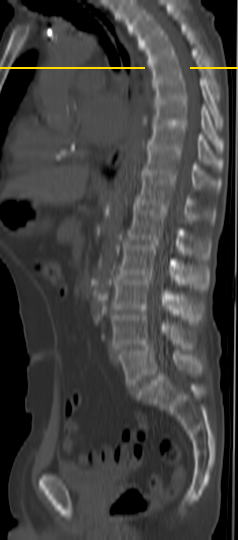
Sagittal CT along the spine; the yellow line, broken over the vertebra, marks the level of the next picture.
The slice is at T7.
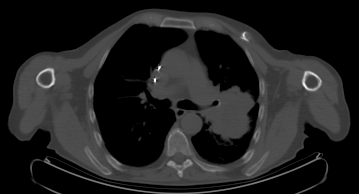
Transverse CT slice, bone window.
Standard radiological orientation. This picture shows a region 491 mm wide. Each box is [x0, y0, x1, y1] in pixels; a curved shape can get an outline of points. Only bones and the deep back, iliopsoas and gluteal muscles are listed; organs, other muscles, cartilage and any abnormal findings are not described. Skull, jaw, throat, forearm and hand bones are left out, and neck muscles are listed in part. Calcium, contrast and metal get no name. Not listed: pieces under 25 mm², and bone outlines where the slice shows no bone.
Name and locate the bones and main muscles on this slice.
[{"structure": "part of T6", "location": "[178, 172, 182, 176]"}, {"structure": "T7 vertebra", "location": "[167, 130, 190, 155] and [167, 161, 191, 171]"}, {"structure": "left 3rd rib", "location": "[246, 51, 253, 65]"}, {"structure": "left 4th rib", "location": "[259, 80, 263, 94]"}, {"structure": "left 5th rib", "location": "[258, 106, 263, 119]"}, {"structure": "left 6th rib", "location": "[253, 130, 259, 143]"}, {"structure": "left 7th rib", "location": "[241, 150, 253, 163]"}, {"structure": "left 8th rib", "location": "[192, 154, 224, 171]"}, {"structure": "right 3rd rib", "location": "[99, 51, 107, 67]"}, {"structure": "right 4th rib", "location": "[89, 86, 92, 98]"}, {"structure": "right 5th rib", "location": "[90, 111, 94, 122]"}, {"structure": "right 6th rib", "location": "[94, 133, 101, 146]"}, {"structure": "right 7th rib", "location": "[107, 156, 123, 170]"}, {"structure": "sternum", "location": "[161, 18, 195, 28]"}, {"structure": "left humerus", "location": "[301, 70, 321, 90]"}, {"structure": "right humerus", "location": "[36, 66, 55, 87]"}, {"structure": "left scapula", "location": "outline 266,151 268,151 268,153 259,167 249,175 246,174 246,170 253,165"}, {"structure": "right scapula", "location": "outline 86,145 97,160 108,169 110,173 104,173 92,162 84,149"}, {"structure": "left deep back muscles", "location": "[185, 167, 207, 178]"}, {"structure": "right deep back muscles", "location": "[155, 167, 176, 178]"}]